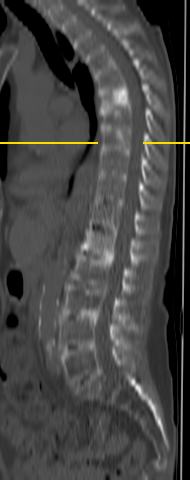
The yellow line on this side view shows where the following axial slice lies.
Level: T9.
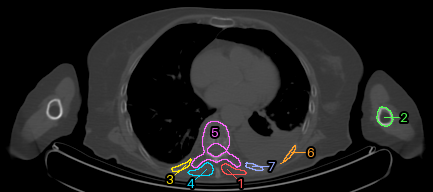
Axial CT, bone window.
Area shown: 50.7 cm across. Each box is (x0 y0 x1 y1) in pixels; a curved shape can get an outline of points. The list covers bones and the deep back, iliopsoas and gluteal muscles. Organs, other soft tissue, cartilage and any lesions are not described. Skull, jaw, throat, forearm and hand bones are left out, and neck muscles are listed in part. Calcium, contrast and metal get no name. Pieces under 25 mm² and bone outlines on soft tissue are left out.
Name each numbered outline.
1: left paraspinal muscles
2: left humerus
3: right rib 9
4: right paraspinal muscles
5: T9
6: left rib 8
7: left rib 9
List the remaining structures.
Part of T8: (216 168 219 177)
Left rib 4: (301 60 309 74)
Left rib 5: (311 86 316 96)
Left rib 6: (309 102 313 113)
Left rib 7: (302 120 308 133)
Right rib 4: (129 58 139 73)
Right rib 5: (121 84 126 96)
Right rib 6: (121 101 125 113)
Right rib 7: (126 119 131 134)
Right rib 8: (139 146 152 163)
Sternum: (210 17 234 27)
Right humerus: (46 98 63 120)